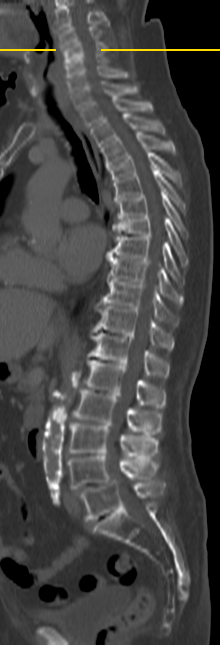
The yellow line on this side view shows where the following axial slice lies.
The line runs through the body of C4.
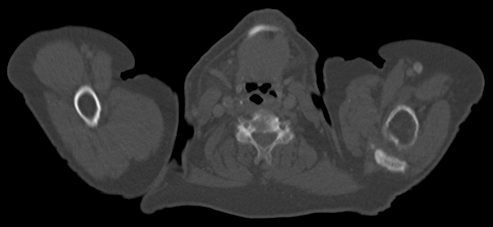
Axial CT, bone window.
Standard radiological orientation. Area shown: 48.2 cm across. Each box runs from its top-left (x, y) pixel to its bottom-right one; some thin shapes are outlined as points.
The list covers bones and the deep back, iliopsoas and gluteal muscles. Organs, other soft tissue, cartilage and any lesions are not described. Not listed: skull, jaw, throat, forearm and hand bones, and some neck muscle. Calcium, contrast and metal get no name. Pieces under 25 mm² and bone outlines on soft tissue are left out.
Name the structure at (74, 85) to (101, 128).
Right humerus.
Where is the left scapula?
At (371, 143) to (407, 172).
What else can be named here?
C4 vertebra: (235, 113) to (293, 162)
Left humerus: (379, 104) to (418, 151)